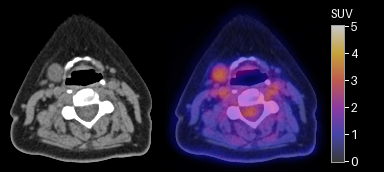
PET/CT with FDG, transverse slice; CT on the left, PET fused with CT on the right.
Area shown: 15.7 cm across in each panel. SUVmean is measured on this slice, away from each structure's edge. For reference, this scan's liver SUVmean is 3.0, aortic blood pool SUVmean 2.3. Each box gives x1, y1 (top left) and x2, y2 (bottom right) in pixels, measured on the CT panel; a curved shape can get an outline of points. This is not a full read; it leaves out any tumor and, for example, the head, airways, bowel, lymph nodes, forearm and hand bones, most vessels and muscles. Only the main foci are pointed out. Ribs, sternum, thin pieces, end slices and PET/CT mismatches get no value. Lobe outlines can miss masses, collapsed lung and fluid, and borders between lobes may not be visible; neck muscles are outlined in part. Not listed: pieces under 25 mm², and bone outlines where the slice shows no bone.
The slice passes through the middle of the neck.
Anatomy and uptake:
Cervical vertebrae (parts of two levels): x1=74 y1=89 x2=93 y2=100 and outline 96,94 99,103 109,101 112,104 112,111 100,114 92,125 86,126 75,117 68,119 63,116 63,107 69,106 80,120 90,123 99,113 100,104 91,102 and x1=74 y1=98 x2=82 y2=105